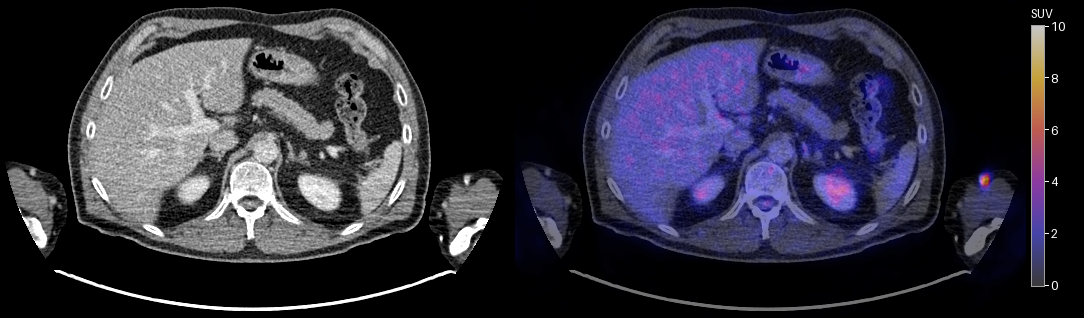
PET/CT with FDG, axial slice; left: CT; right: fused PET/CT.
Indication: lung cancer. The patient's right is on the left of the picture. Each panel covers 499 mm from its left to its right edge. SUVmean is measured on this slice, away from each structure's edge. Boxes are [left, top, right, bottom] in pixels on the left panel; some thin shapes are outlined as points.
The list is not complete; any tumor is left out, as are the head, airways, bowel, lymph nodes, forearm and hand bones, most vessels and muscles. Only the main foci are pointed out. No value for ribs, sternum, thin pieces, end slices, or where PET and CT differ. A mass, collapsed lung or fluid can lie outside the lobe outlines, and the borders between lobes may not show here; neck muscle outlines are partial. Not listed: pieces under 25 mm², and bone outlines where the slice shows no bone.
The slice passes through the abdomen.
On this slice:
Left adrenal gland: [286, 141, 308, 163]
Right adrenal gland: [204, 150, 225, 161]
Left kidney: [298, 173, 340, 209]; SUVmean 3.2, above the liver
Right kidney: [177, 173, 210, 203]; SUVmean 2.5, above the liver
Liver: [92, 38, 250, 222]; SUVmean 2.1
Pancreas: outline 264,87 277,90 297,102 318,124 331,122 333,132 325,138 308,138 270,106 252,105 251,96; SUVmean 1.5, below the liver
Spleen: [358, 141, 400, 214]; SUVmean 1.5, below the liver
Stomach: [248, 49, 316, 85]; SUVmean 1.8, similar to the liver
Aorta: [254, 139, 277, 161]; SUVmean 1.6, below the liver
Inferior vena cava: [211, 133, 237, 151]; SUVmean 1.5, below the liver
Portal and splenic vein: outline 188,89 196,92 202,114 219,122 219,129 195,132 180,141 160,132 166,127 183,126 191,121 191,110 183,95 and [324, 146, 337, 157]; SUVmean 2.0, similar to the liver
Left deep back muscles: [257, 218, 322, 251]; SUVmean 0.8
Right deep back muscles: [181, 218, 243, 248]; SUVmean 0.8
Left humerus: outline 481,217 487,219 484,226 473,234 464,250 453,254 450,246 458,233 463,228 474,225; SUVmean 0.2
Right humerus: [24, 216, 45, 246]; SUVmean 0.3
Vertebra: [231, 162, 271, 200] and outline 262,205 264,205 264,216 260,215 254,219 253,237 248,238 248,224 246,219 238,214 238,207 251,213 260,207 261,209; SUVmean 1.9
Right ribs: [101, 76, 113, 97] and [87, 121, 94, 137] and [92, 178, 106, 198] and [206, 197, 228, 220] and [143, 224, 160, 234]
Left ribs: [397, 84, 405, 105] and [403, 124, 410, 141] and [389, 179, 404, 203] and [271, 199, 300, 223] and [343, 223, 362, 234]
Increased uptake in or close to the left kidney lies at [313, 182, 331, 200]; peak SUV 4.8 in this picture.
There is a focus of increased uptake at the level of the abdomen, 22 cm left of the midline (peak SUV 8.2 in this picture), at [466, 174, 474, 186].